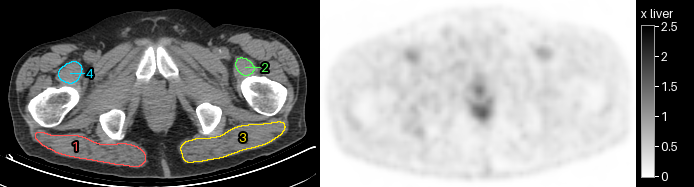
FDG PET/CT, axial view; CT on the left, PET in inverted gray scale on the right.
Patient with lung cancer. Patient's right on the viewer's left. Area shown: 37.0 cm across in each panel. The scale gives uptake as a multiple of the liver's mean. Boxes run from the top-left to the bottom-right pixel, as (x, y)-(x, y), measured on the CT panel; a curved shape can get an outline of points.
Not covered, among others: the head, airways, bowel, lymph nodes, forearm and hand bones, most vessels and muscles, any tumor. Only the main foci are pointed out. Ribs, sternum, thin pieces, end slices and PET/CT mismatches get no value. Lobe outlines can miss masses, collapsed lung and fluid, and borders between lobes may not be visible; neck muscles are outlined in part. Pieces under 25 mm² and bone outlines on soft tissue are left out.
The slice passes through the pelvis.
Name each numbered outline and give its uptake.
1: right gluteus maximus, mean uptake 0.3 times the liver's
2: left iliopsoas, mean uptake 0.3 times the liver's
3: left gluteus maximus, mean uptake 0.2 times the liver's
4: right iliopsoas, mean uptake 0.4 times the liver's
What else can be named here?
Right femoral artery: (85, 52)-(91, 58)
Left ischium: (196, 103)-(221, 133); mean uptake 0.2 times the liver's
Left pubic bone: (156, 46)-(177, 78); mean uptake 0.3 times the liver's
Right ischium: (100, 109)-(124, 139); mean uptake 0.2 times the liver's
Right pubic body: (136, 47)-(154, 80); mean uptake 0.4 times the liver's
Left femur: (240, 76)-(287, 115); mean uptake 0.2 times the liver's
Right femur: (28, 86)-(79, 127); mean uptake 0.2 times the liver's